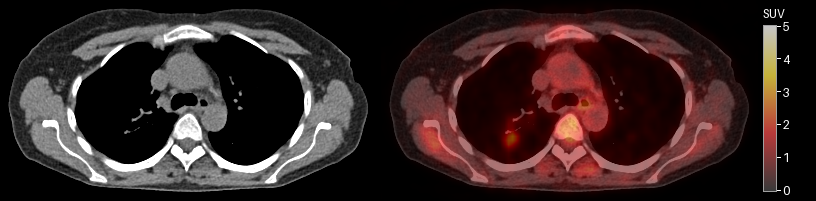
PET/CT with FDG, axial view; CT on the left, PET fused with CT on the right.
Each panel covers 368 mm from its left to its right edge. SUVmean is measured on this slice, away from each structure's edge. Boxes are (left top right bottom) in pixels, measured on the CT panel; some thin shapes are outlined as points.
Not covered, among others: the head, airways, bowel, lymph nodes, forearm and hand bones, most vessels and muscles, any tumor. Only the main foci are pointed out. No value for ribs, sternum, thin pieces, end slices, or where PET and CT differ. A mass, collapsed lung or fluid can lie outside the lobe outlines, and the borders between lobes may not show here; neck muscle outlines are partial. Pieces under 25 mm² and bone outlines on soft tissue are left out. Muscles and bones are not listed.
Thoracic level.
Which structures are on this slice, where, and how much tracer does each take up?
Structures:
Left lower lobe: (209 125 285 164); SUVmean 0.5
Right lower lobe: (100 128 171 162); SUVmean 0.7
Left upper lobe: (198 37 302 139); SUVmean 0.4
Right upper lobe: (75 43 176 150); SUVmean 0.4
Aorta: (168 54 207 88) and (202 103 227 131); SUVmean 1.3